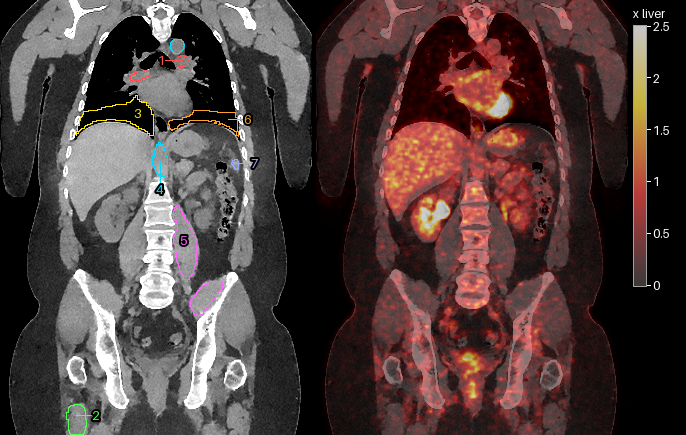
18F-FDG PET/CT, coronal slice; left: CT; right: fused PET/CT.
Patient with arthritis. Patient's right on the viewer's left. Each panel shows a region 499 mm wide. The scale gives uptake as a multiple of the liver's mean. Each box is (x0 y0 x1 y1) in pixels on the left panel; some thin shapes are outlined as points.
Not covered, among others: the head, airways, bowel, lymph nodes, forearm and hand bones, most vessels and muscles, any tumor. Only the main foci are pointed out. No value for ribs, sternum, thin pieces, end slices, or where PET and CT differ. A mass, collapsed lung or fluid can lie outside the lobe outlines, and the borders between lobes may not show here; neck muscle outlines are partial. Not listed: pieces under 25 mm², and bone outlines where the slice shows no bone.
The plane lies in the middle of the trunk.
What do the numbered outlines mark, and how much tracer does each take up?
1: pulmonary artery, mean uptake 0.7 times the liver's
2: right gluteus maximus, mean uptake 0.2 times the liver's
3: right lower lobe, mean uptake 0.2 times the liver's
4: aorta, mean uptake 0.7 times the liver's
5: left iliopsoas, mean uptake 0.2 times the liver's
6: left lower lobe, mean uptake 0.1 times the liver's
7: spleen
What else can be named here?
Left adrenal gland: (173 165 182 181)
Right adrenal gland: (136 174 143 180)
Left kidney: (194 209 211 226)
Right kidney: (94 192 123 240) and (123 187 137 200); mean uptake 1.6 times the liver's
Liver: (67 121 151 219); here 1.0 times the whole liver's mean
Right middle lobe: (84 81 135 110); mean uptake 0.2 times the liver's
Left upper lobe: (172 12 234 111); mean uptake 0.2 times the liver's
Right upper lobe: (87 15 158 93); mean uptake 0.2 times the liver's
Pancreas: (180 159 193 174); mean uptake 0.7 times the liver's
Stomach: (168 129 207 155); mean uptake 1.0 times the liver's; in or next to it: peak uptake 2.1 times the liver's mean
Left atrium: (141 74 182 110); mean uptake 0.9 times the liver's
Inferior vena cava: (136 137 146 176); mean uptake 0.8 times the liver's
Portal and splenic vein: (175 162 179 169)
Left deep back muscles: (168 0 177 3)
Right deep back muscles: (139 0 151 3)
Left gluteus maximus: (226 405 246 434); mean uptake 0.2 times the liver's
Left gluteus medius: (221 282 251 358); mean uptake 0.2 times the liver's
Right gluteus medius: (58 281 86 356); mean uptake 0.3 times the liver's
Left gluteus minimus: (214 314 226 355); mean uptake 0.8 times the liver's
Right gluteus minimus: (87 309 96 353); mean uptake 0.5 times the liver's
Right psoas: (119 209 143 285); mean uptake 0.2 times the liver's
Right iliopsoas: (87 275 121 314); mean uptake 0.2 times the liver's
Left ilium, acetabulum and ischium: outline 229,271 234,271 237,279 223,297 216,312 213,324 215,351 206,374 205,398 199,405 191,409 184,404 183,400 191,388 194,350 196,349 197,339 197,320 222,293 227,272; mean uptake 0.5 times the liver's
Right ilium, acetabulum and ischium: outline 79,267 84,271 86,283 92,296 113,316 113,338 118,354 120,386 127,399 123,408 113,405 105,393 107,375 105,370 101,368 95,353 97,333 95,312 83,293 79,282 73,275; mean uptake 0.4 times the liver's
Sacrum: (140 295 171 308); mean uptake 0.8 times the liver's
Left femur: (224 360 246 388); mean uptake 0.1 times the liver's
Right femur: (66 356 85 383); mean uptake 0.1 times the liver's
Left scapula: outline 226,2 232,5 246,5 256,26 254,28 249,26 248,28 238,10 234,6 226,4; mean uptake 0.5 times the liver's
Right scapula: outline 69,0 78,1 78,4 83,9 92,9 93,6 103,5 101,8 85,11 78,16 72,38 65,35 65,27 70,27 74,20 74,12; mean uptake 0.4 times the liver's
Vertebrae (parts of 8 levels): (146 1 173 11) and (147 11 172 34) and (156 35 167 40) and (144 181 171 203) and (144 205 174 224) and (145 230 173 248) and (142 250 172 270) and (140 271 174 293); mean uptake 0.8 times the liver's
Right ribs: (144 16 149 21) and (99 32 107 43) and (88 62 93 73) and (82 82 87 93) and (79 100 83 110) and (75 115 79 125) and (69 130 74 139) and (66 146 70 156) and (63 166 67 175) and (65 189 67 198)
Left ribs: (171 15 176 23) and (213 30 221 41) and (226 60 231 71) and (230 81 235 91) and (233 100 237 109) and (238 115 243 124) and (239 129 243 140) and (242 147 246 159) and (244 169 248 179) and (244 195 246 205)
On PET there is increased uptake at (104 201 132 228), in or next to the right kidney (peak over 2.5 x liver, where the scale ends).
Further areas of uptake in the abdomen or pelvis: (147 356 155 359); peak uptake 2.4 times the liver's mean.